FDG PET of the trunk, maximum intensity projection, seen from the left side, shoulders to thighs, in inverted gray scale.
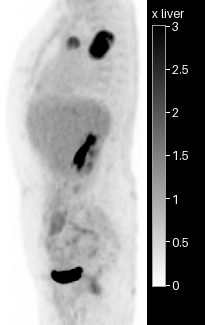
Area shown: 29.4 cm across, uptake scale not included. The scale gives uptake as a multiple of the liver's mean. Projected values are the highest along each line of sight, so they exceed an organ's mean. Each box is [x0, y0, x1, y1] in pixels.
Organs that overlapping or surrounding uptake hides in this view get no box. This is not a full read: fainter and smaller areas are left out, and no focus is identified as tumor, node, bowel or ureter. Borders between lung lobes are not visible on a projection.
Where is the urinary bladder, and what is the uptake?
At [50, 267, 84, 285]; peak over 3 x liver, where the scale ends.
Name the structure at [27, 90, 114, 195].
Liver, projected value about 1.1 x the liver's mean.
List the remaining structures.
Kidney region: [68, 127, 106, 188]; peak over 3 x liver, where the scale ends
An area of increased uptake lies at the level of the chest, covering [87, 30, 115, 59]; peak over 3 x liver, where the scale ends. Focal uptake at the level of the chest, at [66, 37, 80, 50]: peak uptake 2.3 times the liver's mean.